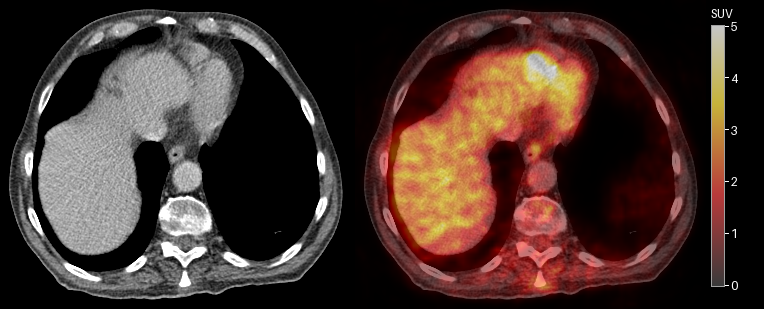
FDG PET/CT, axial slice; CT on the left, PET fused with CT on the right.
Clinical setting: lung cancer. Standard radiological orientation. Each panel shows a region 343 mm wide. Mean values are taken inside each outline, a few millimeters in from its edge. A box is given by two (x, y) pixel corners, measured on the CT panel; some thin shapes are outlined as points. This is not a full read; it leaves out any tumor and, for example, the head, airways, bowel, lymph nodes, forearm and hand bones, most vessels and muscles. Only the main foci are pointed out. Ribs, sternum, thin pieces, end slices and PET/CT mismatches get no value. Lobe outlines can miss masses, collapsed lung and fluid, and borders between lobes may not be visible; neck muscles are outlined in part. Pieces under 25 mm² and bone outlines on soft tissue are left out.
Lower chest and upper abdomen.
Anatomy and uptake:
Liver: (39, 54)-(187, 253); SUVmean about 2.7
Left lower lobe: (199, 115)-(317, 259); SUVmean about 0.3, well below the liver
Right lower lobe: outline (46, 129) (35, 168) (39, 207) (56, 239) (62, 246) (79, 256) (107, 254) (130, 238) (142, 213) (142, 191) (137, 181) (134, 154) (142, 143) (147, 142) (158, 143) (163, 149) (167, 171) (161, 185) (155, 224) (146, 247) (129, 264) (109, 270) (87, 270) (71, 264) (48, 238) (34, 207) (33, 187) (34, 157) (39, 133); SUVmean about 0.6, well below the liver
Right middle lobe: (39, 51)-(113, 132) and (124, 28)-(158, 45); SUVmean about 0.6, well below the liver
Left upper lobe: (233, 42)-(304, 131); SUVmean about 0.3, well below the liver
Myocardium: (193, 60)-(232, 131); SUVmean about 3.1, similar to the liver
Aorta: (173, 162)-(201, 191); SUVmean about 1.3, below the liver
Inferior vena cava: (141, 125)-(166, 141); SUVmean about 1.7, below the liver
Left deep back muscles: (191, 259)-(243, 282); SUVmean about 1.5
Right deep back muscles: (125, 262)-(178, 285); SUVmean about 1.3
Sternum: (161, 17)-(174, 23)
Vertebrae (parts of three levels): (161, 197)-(210, 228) and (168, 231)-(186, 235) and (164, 245)-(203, 265) and (181, 271)-(189, 285); SUVmean about 1.9
Right ribs: (39, 86)-(52, 114) and (25, 152)-(32, 174) and (28, 208)-(41, 235) and (126, 256)-(146, 271) and (65, 263)-(100, 281)
Left ribs: (301, 99)-(313, 124) and (318, 152)-(324, 173) and (316, 197)-(326, 219) and (268, 245)-(300, 267) and (224, 252)-(247, 265)